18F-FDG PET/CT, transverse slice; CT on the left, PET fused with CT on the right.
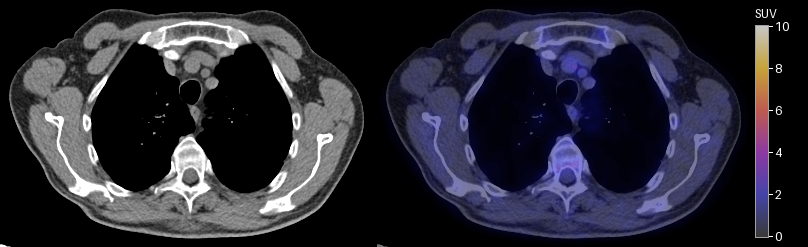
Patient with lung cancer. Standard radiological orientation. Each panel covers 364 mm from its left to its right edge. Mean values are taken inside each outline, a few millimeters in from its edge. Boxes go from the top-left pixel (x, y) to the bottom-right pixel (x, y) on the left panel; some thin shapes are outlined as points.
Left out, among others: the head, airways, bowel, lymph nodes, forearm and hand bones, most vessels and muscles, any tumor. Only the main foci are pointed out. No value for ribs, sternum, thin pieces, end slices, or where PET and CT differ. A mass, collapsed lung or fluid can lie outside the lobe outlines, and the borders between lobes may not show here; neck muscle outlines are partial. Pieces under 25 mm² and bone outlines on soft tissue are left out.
The slice passes through the chest.
Structures:
- Lower lobe of the left lung: (197, 139) to (280, 191); mean SUV 0.3
- Upper lobe of the left lung: (197, 47) to (291, 163); mean SUV 0.3
- Upper lobe of the right lung: (92, 47) to (193, 189); mean SUV 0.3
- Left paraspinal muscles: (195, 192) to (223, 212); mean SUV 0.9
- Right paraspinal muscles: (154, 192) to (185, 214); mean SUV 1.0
- Right clavicle: (165, 49) to (177, 58)
- Left scapula: outline (327, 133) (332, 139) (321, 147) (314, 174) (291, 195) (293, 206) (288, 210) (261, 211) (268, 200) (286, 195) (310, 176) (317, 160) (317, 136); mean SUV 1.3
- Right scapula: outline (48, 112) (63, 119) (59, 144) (68, 164) (85, 180) (102, 184) (111, 199) (100, 190) (80, 195) (70, 189) (75, 178) (58, 150) (58, 129) (46, 119); mean SUV 1.2
- Sternum: (160, 21) to (230, 45)
- Vertebrae (parts of two levels): (174, 136) to (202, 155) and outline (201, 152) (205, 156) (203, 182) (210, 188) (194, 196) (190, 209) (180, 192) (166, 189) (155, 194) (157, 187) (177, 177) (175, 159) (193, 158); mean SUV 1.6
- Right ribs: (138, 30) to (165, 48) and (89, 78) to (106, 101) and (83, 115) to (89, 131) and (89, 146) to (97, 165) and (168, 164) to (174, 176) and (104, 182) to (130, 195)
- Left ribs: (226, 28) to (250, 47) and (274, 66) to (291, 97) and (292, 113) to (299, 129) and (289, 141) to (296, 157) and (206, 161) to (211, 172) and (269, 172) to (285, 192)